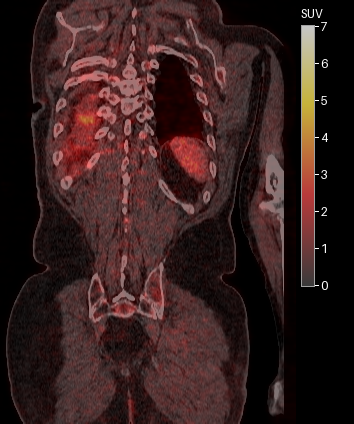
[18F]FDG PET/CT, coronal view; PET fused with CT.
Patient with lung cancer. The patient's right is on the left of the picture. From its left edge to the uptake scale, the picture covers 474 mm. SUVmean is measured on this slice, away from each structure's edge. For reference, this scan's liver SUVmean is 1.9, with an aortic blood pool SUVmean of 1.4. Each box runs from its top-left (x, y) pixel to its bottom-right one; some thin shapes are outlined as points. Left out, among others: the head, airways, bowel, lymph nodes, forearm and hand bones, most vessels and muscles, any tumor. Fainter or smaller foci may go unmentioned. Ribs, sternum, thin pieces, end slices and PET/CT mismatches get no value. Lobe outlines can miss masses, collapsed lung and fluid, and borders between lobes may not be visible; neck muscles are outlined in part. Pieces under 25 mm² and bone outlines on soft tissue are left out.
The plane lies in the back part of the trunk.
| Structure | Location | Uptake |
|---|---|---|
| lower lobe of the left lung | (153, 56) to (202, 142) | mean SUV 0.6, well below the liver |
| spleen | (169, 137) to (207, 179) | mean SUV 2.2, above the liver |
| left paraspinal muscles | (126, 126) to (175, 292) and (135, 13) to (157, 61) | mean SUV 0.7 |
| right paraspinal muscles | (78, 122) to (122, 295) and (107, 15) to (130, 65) and (112, 69) to (119, 74) and (113, 109) to (117, 112) | mean SUV 0.7 |
| left gluteus maximus | (143, 285) to (222, 423) | mean SUV 0.7 |
| right gluteus maximus | (60, 278) to (113, 423) | mean SUV 0.5 |
| left iliac bone | (144, 263) to (163, 318) | mean SUV 1.1 |
| right iliac bone | (88, 272) to (103, 307) | mean SUV 0.8 |
| sacrum | (92, 289) to (155, 322) and (120, 281) to (122, 286) | mean SUV 1.1 |
| left humerus | (260, 154) to (283, 213) | mean SUV 0.4 |
| left scapula | outline (189, 19) (191, 21) (191, 25) (196, 34) (198, 42) (210, 49) (213, 54) (216, 67) (224, 69) (224, 82) (221, 85) (215, 78) (214, 60) (212, 54) (208, 52) (206, 48) (201, 48) (200, 46) (198, 46) (195, 42) (195, 36) (192, 28) (189, 25) (187, 27) (186, 21) (188, 23) | mean SUV 1.2 |
| right scapula | outline (57, 11) (61, 13) (62, 20) (69, 26) (73, 26) (74, 28) (84, 26) (84, 29) (81, 29) (75, 34) (72, 50) (67, 54) (65, 63) (65, 54) (73, 42) (73, 36) (70, 30) (59, 22) and (93, 23) to (102, 31) and (86, 24) to (89, 29) | - |
| vertebrae (parts of 14 levels) | (132, 9) to (136, 18) and (132, 24) to (134, 35) and (130, 41) to (134, 50) and (147, 45) to (153, 53) and (127, 54) to (133, 65) and (106, 58) to (115, 67) and (141, 62) to (150, 70) and (123, 66) to (136, 78) and (106, 77) to (146, 95) and (106, 94) to (145, 113) and (106, 113) to (115, 123) and (137, 113) to (146, 121) and (125, 120) to (130, 134) and (139, 131) to (146, 138) and (107, 133) to (113, 138) and (125, 139) to (127, 151) and (121, 156) to (128, 168) and (123, 173) to (129, 183) and (123, 189) to (126, 202) and (123, 208) to (125, 213) and (120, 255) to (126, 271) | mean SUV 1.3 |
| right ribs | (71, 56) to (105, 70) and outline (94, 71) (105, 71) (107, 73) (105, 80) (85, 78) (64, 89) (64, 84) (69, 79) (91, 75) and (99, 88) to (109, 97) and (56, 99) to (65, 112) and (98, 105) to (109, 117) and (54, 124) to (61, 136) and (95, 128) to (107, 138) and (53, 150) to (61, 164) and (87, 152) to (98, 166) and (60, 176) to (70, 188) | - |
| left ribs | (174, 38) to (186, 44) and outline (156, 45) (168, 47) (179, 54) (189, 54) (194, 58) (197, 67) (194, 67) (192, 63) (176, 53) (156, 52) and (149, 60) to (158, 68) and (146, 73) to (153, 82) and (190, 75) to (201, 85) and (144, 88) to (151, 98) and (197, 92) to (206, 104) and (144, 105) to (152, 119) and (203, 111) to (211, 125) and (145, 124) to (152, 134) and (207, 135) to (214, 149) and (149, 146) to (155, 157) and (210, 161) to (214, 175) and outline (159, 180) (162, 180) (164, 182) (164, 185) (173, 195) (176, 202) (165, 194) (163, 189) (159, 185) and (203, 191) to (209, 202) and (181, 203) to (193, 213) | - |
Focal uptake in the chest, right of the midline, at (78, 114) to (94, 125): SUV up to 3.7 here.